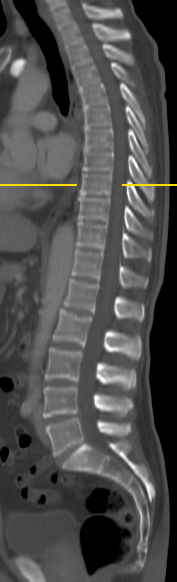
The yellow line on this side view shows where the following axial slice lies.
The slice is at T9.
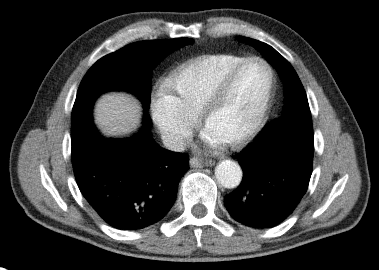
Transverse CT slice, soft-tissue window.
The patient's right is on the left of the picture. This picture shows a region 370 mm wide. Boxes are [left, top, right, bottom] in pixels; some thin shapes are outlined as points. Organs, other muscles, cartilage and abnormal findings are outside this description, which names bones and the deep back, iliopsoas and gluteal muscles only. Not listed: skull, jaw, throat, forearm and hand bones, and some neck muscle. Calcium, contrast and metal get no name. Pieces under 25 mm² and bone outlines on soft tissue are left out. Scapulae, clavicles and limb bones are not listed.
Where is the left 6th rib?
At [308, 91, 317, 115].
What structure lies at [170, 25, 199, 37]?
Sternum.
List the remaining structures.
Right 9th rib: [103, 226, 140, 239]
Right 8th rib: [69, 178, 82, 206]
Left 7th rib: [314, 132, 322, 153]
Part of T8: [195, 228, 200, 242]
Right deep back muscles: [152, 229, 194, 250]
Left 8th rib: [309, 169, 319, 191]
Left deep back muscles: [203, 229, 243, 250]
Left 9th rib: [262, 218, 294, 236]
T9 vertebra: outline 197,172 216,184 213,213 230,226 233,231 228,236 211,224 186,224 170,236 164,233 167,223 183,214 184,180
Left 5th rib: [259, 32, 293, 60]
Right 7th rib: [63, 134, 69, 158]
Right 5th rib: [90, 42, 112, 61]
Right 6th rib: [66, 88, 76, 111]